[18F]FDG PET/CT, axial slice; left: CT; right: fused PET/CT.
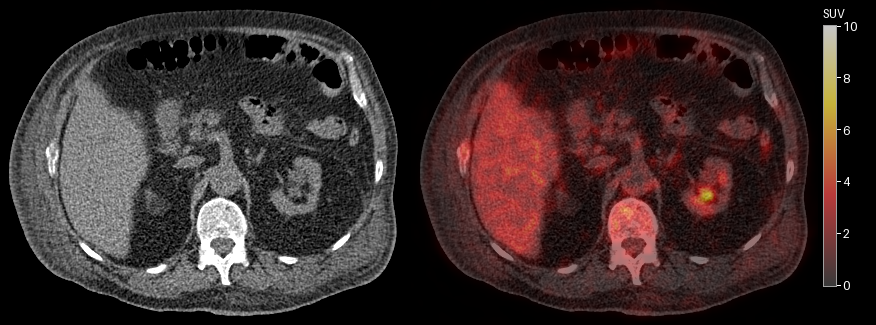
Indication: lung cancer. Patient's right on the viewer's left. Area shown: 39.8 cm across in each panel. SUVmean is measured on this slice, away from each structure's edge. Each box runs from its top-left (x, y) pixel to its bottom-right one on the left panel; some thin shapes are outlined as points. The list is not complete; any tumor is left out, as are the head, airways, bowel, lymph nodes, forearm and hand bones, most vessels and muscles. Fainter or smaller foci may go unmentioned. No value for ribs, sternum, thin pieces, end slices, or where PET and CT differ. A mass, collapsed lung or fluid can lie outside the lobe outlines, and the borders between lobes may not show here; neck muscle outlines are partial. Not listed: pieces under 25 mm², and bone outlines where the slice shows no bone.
Abdomen.
The left adrenal gland is at (256, 149) to (264, 162). Left kidney, (270, 157) to (321, 215), SUVmean about 2.3. Right kidney at (146, 193) to (155, 202). Liver (59, 80) to (149, 256): SUVmean about 3.0. Pancreas (183, 109) to (207, 141): SUVmean about 1.7. The aorta is at (210, 162) to (242, 195), SUVmean about 1.5. The inferior vena cava is at (177, 156) to (202, 167). The left deep back muscles are at (233, 257) to (310, 292), SUVmean about 0.5. The right deep back muscles are at (134, 263) to (216, 293), SUVmean about 0.6. Vertebrae (parts of two levels), (197, 199) to (249, 269) and (206, 254) to (239, 284), SUVmean about 3.3. The right ribs are at (46, 150) to (58, 172) and (79, 242) to (101, 259) and (146, 265) to (164, 272). Left ribs: (353, 91) to (366, 105) and (376, 160) to (381, 179) and (333, 233) to (349, 249) and (280, 257) to (296, 263).
On PET there is increased uptake at (287, 189) to (302, 202), in or next to the left kidney (peak SUV 7.5 in this picture).